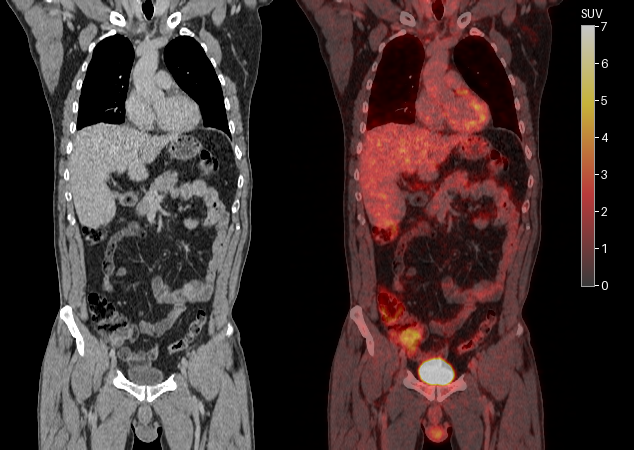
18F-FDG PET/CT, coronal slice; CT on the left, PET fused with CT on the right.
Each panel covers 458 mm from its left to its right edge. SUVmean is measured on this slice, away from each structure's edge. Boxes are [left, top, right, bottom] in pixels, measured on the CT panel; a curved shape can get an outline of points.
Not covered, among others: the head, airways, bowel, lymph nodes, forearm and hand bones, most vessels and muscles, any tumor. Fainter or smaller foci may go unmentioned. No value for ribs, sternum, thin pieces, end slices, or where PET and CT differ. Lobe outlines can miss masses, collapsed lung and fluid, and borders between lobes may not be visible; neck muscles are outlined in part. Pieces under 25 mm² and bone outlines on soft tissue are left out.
The plane lies in the middle of the trunk.
Urinary bladder [128, 362, 162, 385]: peak above SUV 7, the top of the scale. Gallbladder: [113, 191, 116, 196]. The liver is at [68, 124, 177, 226], SUVmean 2.3. The left lower lobe is at [225, 131, 229, 136]. Right middle lobe, [77, 92, 125, 128], SUVmean 0.9, well below the liver. The left upper lobe is at [164, 36, 228, 130], SUVmean 0.4, well below the liver. Right upper lobe [81, 36, 132, 96]: SUVmean 0.5, well below the liver. Pancreas outline 166,171 177,172 177,181 166,192 159,192 158,190 157,192 150,192 147,198 151,201 151,207 144,215 137,215 136,206 138,202 143,198 155,178: SUVmean 1.6, below the liver. Stomach, [168, 135, 200, 160], SUVmean 1.8, below the liver. Left thyroid lobe [154, 0, 165, 16]: SUVmean 1.4, below the liver. The right thyroid lobe is at [131, 0, 143, 21]. Myocardium outline 172,92 186,94 198,105 198,125 191,130 170,132 158,125 156,112 166,126 187,126 192,121 190,103 183,98 168,98 168,94: SUVmean 2.2, similar to the liver. Right atrium, [125, 92, 154, 128], SUVmean 1.6, below the liver. Left ventricle, [155, 97, 191, 126], SUVmean 2.1, similar to the liver. The aorta is at [133, 49, 163, 102], SUVmean 1.6, below the liver. Left external iliac or femoral artery at [181, 356, 187, 365]. Right external iliac artery: [109, 349, 114, 355]. Left external iliac or femoral vein at [180, 364, 185, 376]. Right external iliac or femoral vein at [110, 356, 116, 366]. Portal and splenic vein at [148, 193, 163, 203] and [119, 167, 124, 171]. Pulmonary artery [154, 71, 170, 87]: SUVmean 1.7, below the liver. Right gluteus minimus at [63, 328, 69, 346]. Left iliopsoas [188, 332, 224, 398]: SUVmean 0.8. Right iliopsoas [72, 324, 107, 400]: SUVmean 0.9. Left pubic bone, [147, 375, 175, 400], SUVmean 1.8. The left ilium is at [227, 324, 231, 335]. Right ilium outline 64,306 70,307 72,320 83,341 83,353 81,355 77,348 76,337 71,335 68,324 60,316 60,309: SUVmean 1.3. Right pubic bone, [114, 371, 144, 400], SUVmean 1.9. Left clavicle, [167, 13, 180, 27], SUVmean 0.9. The right clavicle is at [110, 11, 124, 25], SUVmean 0.8. The right humerus is at [46, 0, 50, 1]. Right ribs at [100, 30, 114, 38] and [88, 43, 94, 51] and [82, 62, 86, 70] and [76, 81, 81, 89] and [72, 103, 77, 111] and [70, 124, 74, 132] and [67, 142, 70, 153] and [64, 169, 67, 179] and [65, 191, 70, 200]. The left ribs are at [180, 28, 193, 36] and [201, 43, 206, 51] and [211, 58, 214, 66] and [218, 75, 224, 85] and [225, 97, 228, 110] and [229, 122, 233, 132] and [235, 146, 240, 158] and [238, 174, 242, 186] and [232, 199, 238, 211].
There is increased uptake outside the named organs at [112, 330, 127, 342] (peak SUV 4.9 in this picture).